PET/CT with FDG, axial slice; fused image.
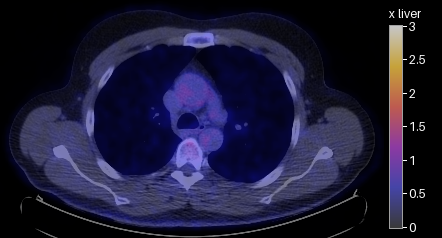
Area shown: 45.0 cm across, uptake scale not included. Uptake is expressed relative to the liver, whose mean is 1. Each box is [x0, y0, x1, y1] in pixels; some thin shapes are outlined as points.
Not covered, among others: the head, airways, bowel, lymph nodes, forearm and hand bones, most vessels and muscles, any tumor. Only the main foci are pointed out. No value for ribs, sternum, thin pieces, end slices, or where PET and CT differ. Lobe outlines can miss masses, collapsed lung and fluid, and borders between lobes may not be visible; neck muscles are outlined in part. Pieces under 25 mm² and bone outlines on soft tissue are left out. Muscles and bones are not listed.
Chest.
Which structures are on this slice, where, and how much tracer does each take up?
Left lower lobe, [209, 150, 260, 181], mean uptake 0.3 times the liver's. The left upper lobe is at [198, 45, 293, 178], mean uptake 0.2 times the liver's. Right upper lobe, [95, 45, 193, 174], mean uptake 0.2 times the liver's. Aorta [175, 75, 206, 105] and [200, 129, 223, 151]: mean uptake 0.7 times the liver's.